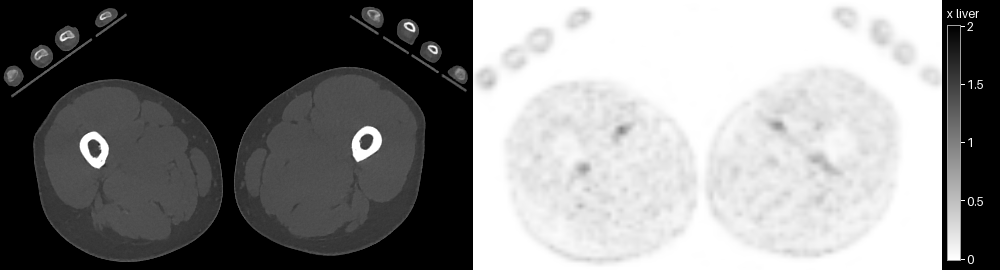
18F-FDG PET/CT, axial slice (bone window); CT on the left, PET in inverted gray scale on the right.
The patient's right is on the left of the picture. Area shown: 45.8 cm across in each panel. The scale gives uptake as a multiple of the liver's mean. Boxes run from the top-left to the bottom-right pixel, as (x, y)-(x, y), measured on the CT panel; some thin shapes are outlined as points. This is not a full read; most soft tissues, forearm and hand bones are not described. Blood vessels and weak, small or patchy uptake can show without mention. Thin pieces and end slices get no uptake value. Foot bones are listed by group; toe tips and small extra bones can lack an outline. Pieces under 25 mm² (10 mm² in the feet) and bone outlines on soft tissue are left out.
Thigh level.
| Structure | Location | Uptake |
|---|---|---|
| left femur | (351, 123)-(382, 161) | mean uptake 0.1 times the liver's |
| right femur | (79, 130)-(109, 169) | mean uptake 0.1 times the liver's |